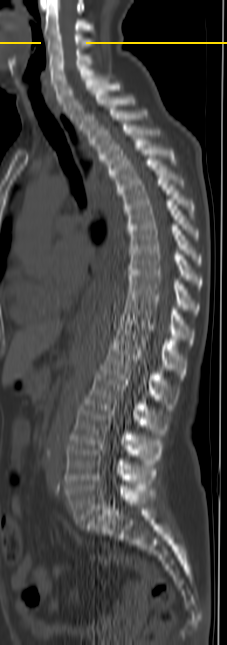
The yellow line on this side view shows where the following axial slice lies.
The line runs through the body of C3.
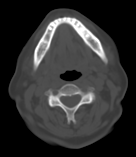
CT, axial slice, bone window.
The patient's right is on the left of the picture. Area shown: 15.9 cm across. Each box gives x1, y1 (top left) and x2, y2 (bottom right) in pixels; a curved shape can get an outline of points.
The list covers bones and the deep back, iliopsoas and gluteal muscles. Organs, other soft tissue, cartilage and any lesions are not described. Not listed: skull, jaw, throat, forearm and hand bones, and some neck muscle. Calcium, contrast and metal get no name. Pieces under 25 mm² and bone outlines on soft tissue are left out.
[{"structure": "C3 vertebra", "location": "outline 68,83 78,87 84,94 92,87 95,98 76,109 73,113 75,122 68,122 65,111 58,105 51,106 45,94 50,89 55,96"}]